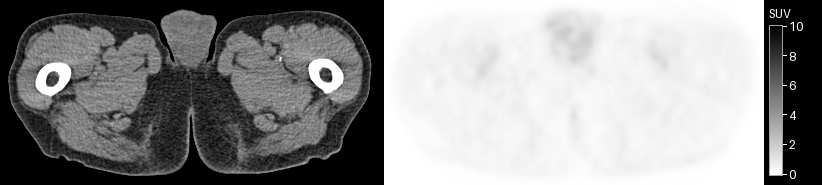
[18F]FDG PET/CT, axial view; CT on the left, PET in inverted gray scale on the right.
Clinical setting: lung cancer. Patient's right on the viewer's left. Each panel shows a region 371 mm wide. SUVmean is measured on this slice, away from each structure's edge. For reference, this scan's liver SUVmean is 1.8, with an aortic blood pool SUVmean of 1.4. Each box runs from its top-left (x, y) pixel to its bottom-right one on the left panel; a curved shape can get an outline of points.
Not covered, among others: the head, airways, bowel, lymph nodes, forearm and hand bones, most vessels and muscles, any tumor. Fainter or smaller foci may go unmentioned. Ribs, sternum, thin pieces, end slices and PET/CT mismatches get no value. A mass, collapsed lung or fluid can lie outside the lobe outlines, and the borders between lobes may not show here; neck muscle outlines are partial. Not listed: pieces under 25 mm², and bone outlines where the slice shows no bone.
Upper thighs.
[{"structure": "left gluteus maximus", "location": "(266, 104) to (328, 150)", "uptake": "SUVmean about 0.4"}, {"structure": "right gluteus maximus", "location": "(55, 107) to (131, 156)", "uptake": "SUVmean about 0.4"}, {"structure": "left femur", "location": "(309, 58) to (343, 92)", "uptake": "SUVmean about 0.5"}, {"structure": "right femur", "location": "(35, 62) to (70, 95)", "uptake": "SUVmean about 0.5"}]